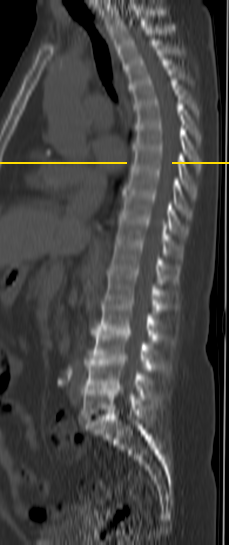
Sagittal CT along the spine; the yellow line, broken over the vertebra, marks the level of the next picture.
The line runs through the body of T8.
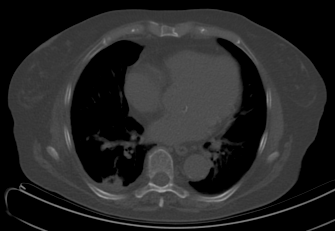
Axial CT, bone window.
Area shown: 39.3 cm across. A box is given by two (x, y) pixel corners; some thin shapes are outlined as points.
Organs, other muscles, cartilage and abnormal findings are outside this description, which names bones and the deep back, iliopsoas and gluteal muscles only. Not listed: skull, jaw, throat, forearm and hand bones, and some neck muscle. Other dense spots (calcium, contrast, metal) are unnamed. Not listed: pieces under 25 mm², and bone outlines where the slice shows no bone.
On this slice:
Part of T7: (159, 198)-(162, 206)
T8 vertebra: outline (159, 149) (170, 156) (172, 182) (184, 191) (184, 197) (170, 190) (150, 190) (140, 197) (135, 195) (136, 190) (149, 183) (163, 187) (169, 182) (168, 175) (163, 171) (156, 172) (152, 177) (148, 175) (149, 156)
Left 5th rib: (242, 45)-(257, 64)
Left 6th rib: (267, 90)-(270, 108)
Left 7th rib: (258, 133)-(266, 154)
Left 8th rib: outline (236, 185) (238, 185) (237, 188) (222, 200) (202, 201) (195, 199) (200, 196) (219, 196)
Right 5th rib: (85, 45)-(100, 59)
Right 6th rib: (65, 85)-(70, 104)
Right 7th rib: (65, 128)-(70, 149)
Right 8th rib: (88, 184)-(124, 199)
Sternum: (158, 25)-(180, 36)
Left scapula: (269, 153)-(276, 159)
Right scapula: (48, 148)-(57, 157)
Left deep back muscles: (165, 194)-(193, 207)
Right deep back muscles: (128, 193)-(157, 205)